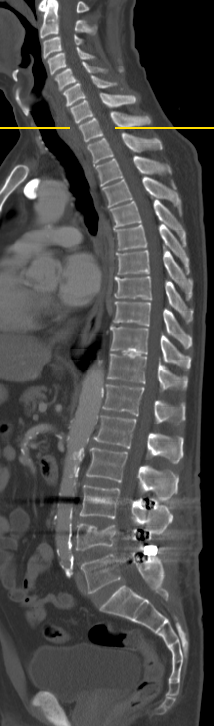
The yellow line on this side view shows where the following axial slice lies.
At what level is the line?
The line runs through the body of T1.
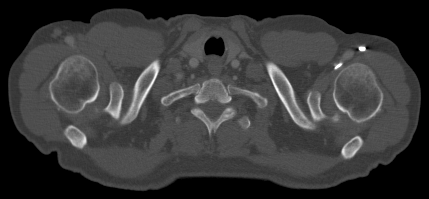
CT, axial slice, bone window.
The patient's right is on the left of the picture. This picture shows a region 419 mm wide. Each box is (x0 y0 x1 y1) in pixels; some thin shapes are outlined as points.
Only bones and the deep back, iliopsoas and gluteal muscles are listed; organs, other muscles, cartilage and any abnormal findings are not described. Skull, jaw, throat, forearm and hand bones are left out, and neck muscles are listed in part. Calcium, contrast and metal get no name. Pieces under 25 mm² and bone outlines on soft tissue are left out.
On this slice:
T1 vertebra: (195 79 231 103) and outline 192,108 199,108 213,122 224,111 227,115 234,111 234,115 228,120 224,120 215,128 214,132 209,134 206,124 190,112
Part of T2: (238 116 249 127)
Left 1st rib: (227 85 266 107)
Right 1st rib: (161 83 199 104)
Left clavicle: outline 267,61 274,63 283,73 300,108 313,124 319,126 318,129 308,129 294,121 275,89 266,67
Right clavicle: outline 157,58 160,61 158,72 135,117 126,123 115,123 129,105 140,75
Left humerus: (332 63 382 122)
Right humerus: (49 55 99 113)
Left scapula: (307 92 347 125) and (341 136 363 159)
Right scapula: (87 83 123 122) and (64 125 86 148)
Left deep back muscles: (216 122 245 152)
Right deep back muscles: (178 119 205 149)